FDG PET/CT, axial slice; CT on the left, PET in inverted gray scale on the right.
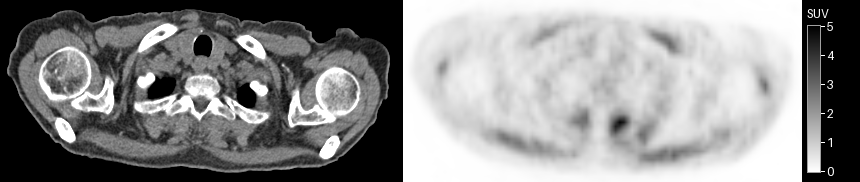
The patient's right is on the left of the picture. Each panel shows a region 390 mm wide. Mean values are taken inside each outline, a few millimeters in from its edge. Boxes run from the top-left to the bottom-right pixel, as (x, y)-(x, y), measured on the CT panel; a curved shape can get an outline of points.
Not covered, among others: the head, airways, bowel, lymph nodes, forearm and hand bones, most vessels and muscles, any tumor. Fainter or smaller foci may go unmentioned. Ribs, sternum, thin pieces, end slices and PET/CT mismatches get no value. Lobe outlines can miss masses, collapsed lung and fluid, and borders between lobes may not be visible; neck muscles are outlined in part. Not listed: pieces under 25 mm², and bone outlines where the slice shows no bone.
Lower neck and top of the chest.
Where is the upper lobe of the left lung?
At (239, 86)-(253, 105).
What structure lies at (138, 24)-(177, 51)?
Right clavicle, mean SUV 0.9.
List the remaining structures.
Left clavicle: (237, 35)-(265, 59)
Left ribs: (249, 82)-(267, 95) and (226, 98)-(267, 122)
Left scapula: (288, 93)-(336, 126) and (320, 136)-(339, 158); mean SUV 0.8
Vertebrae (parts of two levels): (185, 74)-(219, 95) and (166, 96)-(235, 119); mean SUV 1.4
Left lobe of the thyroid: (210, 36)-(224, 65); mean SUV 1.2
Left paraspinal muscles: (203, 116)-(228, 144); no mean, as the focus overlaps it
Right scapula: (69, 79)-(113, 113) and (55, 118)-(74, 142); mean SUV 0.8
Left humerus: (315, 67)-(360, 117); mean SUV 0.4
Right paraspinal muscles: (166, 113)-(193, 139)
Right humerus: (39, 47)-(91, 101); mean SUV 0.5
Upper lobe of the right lung: (151, 80)-(172, 96)
Right lobe of the thyroid: (180, 28)-(201, 63); mean SUV 1.4
Right ribs: (137, 74)-(154, 87) and (136, 96)-(175, 113)
A focus of increased uptake lies in the left paraspinal muscles, at (207, 115)-(225, 135); SUV up to 4.8 here. A focus of increased uptake lies in the lower neck, left of the midline, next to the left clavicle, at (256, 37)-(271, 48); SUV up to 3.0 here. A focus of increased uptake lies in the lower neck, left of the midline, at (268, 150)-(282, 158); SUV up to 3.0 here. A focus of increased uptake lies in the right paraspinal muscles, at (173, 114)-(184, 126); SUV up to 2.8 here. There is a focus of increased uptake in the lower neck, left of the midline (SUV up to 2.8 here), at (236, 130)-(242, 139). Focal uptake in the lower neck, left of the midline, at (246, 150)-(263, 159): SUV up to 2.8 here.